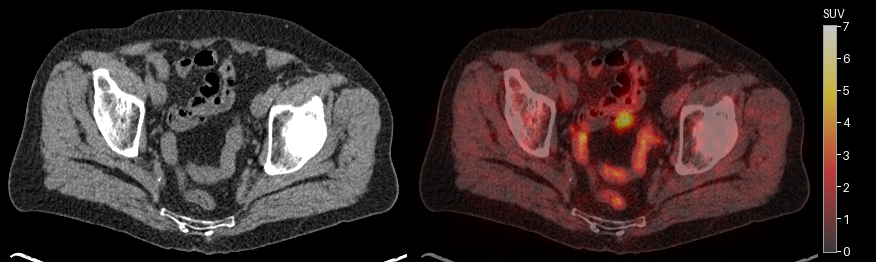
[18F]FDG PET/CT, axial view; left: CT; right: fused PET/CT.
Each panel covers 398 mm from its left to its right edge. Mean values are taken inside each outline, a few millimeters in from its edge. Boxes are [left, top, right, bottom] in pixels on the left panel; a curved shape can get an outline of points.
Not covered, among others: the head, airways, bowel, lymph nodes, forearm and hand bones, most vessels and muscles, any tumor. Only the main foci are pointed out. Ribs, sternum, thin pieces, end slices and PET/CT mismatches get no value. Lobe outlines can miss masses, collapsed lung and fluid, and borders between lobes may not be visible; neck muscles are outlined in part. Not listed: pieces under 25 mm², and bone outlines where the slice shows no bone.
Pelvis.
Anatomy and uptake:
Left external iliac artery: [268, 83, 282, 97]
Right external iliac artery: [144, 73, 153, 88]
Left external iliac vein: [251, 92, 271, 117]; SUVmean 1.1
Right external iliac vein: [151, 81, 165, 105]; SUVmean 1.1
Left gluteus maximus: [240, 170, 367, 229]; SUVmean 0.8
Right gluteus maximus: outline 46,147 66,160 136,187 157,210 162,223 152,225 106,203 55,188 44,171; SUVmean 0.8
Left gluteus medius: [328, 103, 376, 177]; SUVmean 1.1
Right gluteus medius: [43, 77, 82, 157]; SUVmean 1.0
Left gluteus minimus: outline 340,98 348,101 342,136 327,162 319,168 309,169 315,153 328,137 335,104; SUVmean 1.0
Right gluteus minimus: outline 74,70 83,75 86,108 106,148 87,139 72,111 69,77; SUVmean 1.1
Left iliopsoas: [278, 75, 336, 103]; SUVmean 0.8
Right iliopsoas: [89, 55, 145, 97]; SUVmean 0.8
Left ilium and acetabulum: [264, 97, 325, 174]; SUVmean 1.0
Right ilium and acetabulum: [94, 69, 143, 157]; SUVmean 1.4
Sacrum: outline 161,209 168,210 171,215 191,220 217,221 217,224 233,217 233,225 215,226 208,236 202,228 188,226 187,231 183,231 176,220 161,214
There is also increased uptake at [206, 113, 220, 126] (peak SUV 6.0 in this picture).